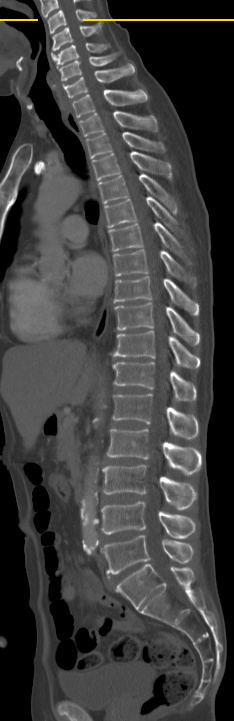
Sagittal CT along the spine; the yellow line, broken over the vertebra, marks the level of the next picture.
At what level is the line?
The line crosses the C3 vertebral body.
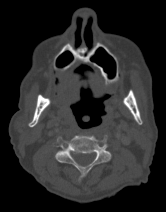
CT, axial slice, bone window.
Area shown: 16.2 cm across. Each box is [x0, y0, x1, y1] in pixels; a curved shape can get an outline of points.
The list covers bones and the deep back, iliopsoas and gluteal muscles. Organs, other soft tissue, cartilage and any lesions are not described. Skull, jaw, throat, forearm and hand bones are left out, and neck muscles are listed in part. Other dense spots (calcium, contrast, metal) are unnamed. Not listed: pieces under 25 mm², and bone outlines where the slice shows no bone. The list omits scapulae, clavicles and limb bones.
Structures:
C3 vertebra: [55, 136, 111, 179]